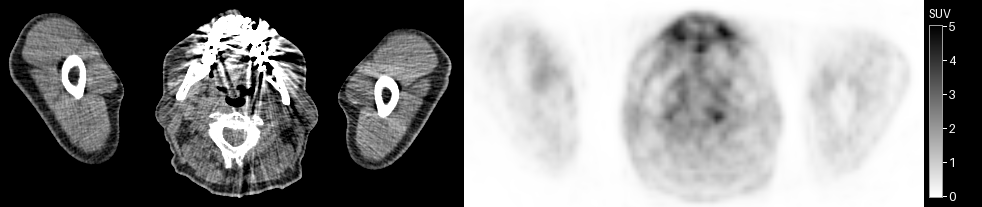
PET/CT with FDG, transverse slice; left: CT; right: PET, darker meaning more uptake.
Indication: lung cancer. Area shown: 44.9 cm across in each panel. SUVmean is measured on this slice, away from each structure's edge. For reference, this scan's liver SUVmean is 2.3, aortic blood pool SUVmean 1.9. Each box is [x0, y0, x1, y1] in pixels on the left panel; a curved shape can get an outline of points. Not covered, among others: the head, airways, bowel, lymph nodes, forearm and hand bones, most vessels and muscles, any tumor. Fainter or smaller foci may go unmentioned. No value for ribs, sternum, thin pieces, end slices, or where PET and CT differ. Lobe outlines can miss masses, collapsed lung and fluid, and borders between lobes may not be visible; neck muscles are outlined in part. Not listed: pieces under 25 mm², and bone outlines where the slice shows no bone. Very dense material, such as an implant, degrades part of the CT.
Level of the upper cervical spine.
[{"structure": "left humerus", "location": "[374, 75, 398, 117]", "uptake": "SUVmean about 0.6"}, {"structure": "right humerus", "location": "[62, 54, 85, 99]", "uptake": "SUVmean about 1.5"}, {"structure": "cervical vertebra", "location": "[210, 112, 262, 168]", "uptake": "SUVmean about 1.9"}]
Increased uptake at the level of the upper neck, over 4 cm in front of the spine, near the midline covers [202, 21, 269, 53] (peak SUV 4.8 in this picture). There is a focus of increased uptake at the level of the upper neck, left of the midline, next to the spine (peak SUV 4.2 in this picture), at [247, 110, 259, 117]. At the edge of a vertebra, degenerative change or muscle can take up FDG; infection, inflammation or a tumor can look the same.